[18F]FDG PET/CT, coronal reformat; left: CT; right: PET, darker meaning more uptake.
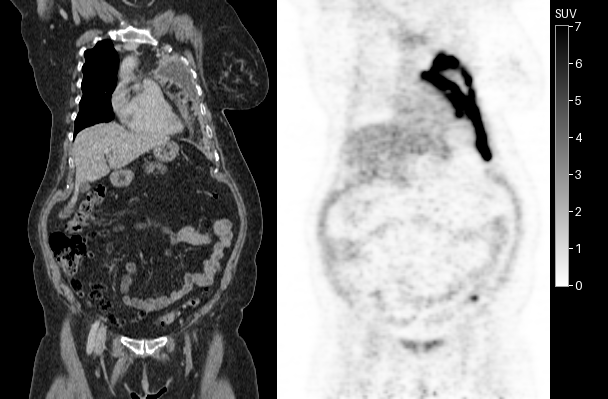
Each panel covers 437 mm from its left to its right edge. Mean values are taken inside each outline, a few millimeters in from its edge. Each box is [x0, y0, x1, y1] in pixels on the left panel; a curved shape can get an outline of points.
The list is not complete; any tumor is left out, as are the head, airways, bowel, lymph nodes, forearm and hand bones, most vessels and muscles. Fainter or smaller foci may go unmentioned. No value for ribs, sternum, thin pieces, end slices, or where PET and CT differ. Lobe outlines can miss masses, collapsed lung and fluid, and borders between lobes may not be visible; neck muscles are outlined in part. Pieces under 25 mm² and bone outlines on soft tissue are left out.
The plane lies in the front part of the trunk.
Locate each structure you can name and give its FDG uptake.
On this slice:
Gallbladder: [79, 182, 89, 192]
Liver: outline 97,124 117,124 128,133 149,133 150,135 162,135 168,139 140,154 125,166 115,169 110,168 107,173 98,179 79,183 76,199 67,216 62,218 58,214 63,213 75,190 74,140 79,131; SUVmean 2.4
Right middle lobe: [75, 84, 114, 132]; SUVmean 0.6
Right upper lobe: [81, 41, 118, 85]; SUVmean 0.6
Pancreas: [143, 163, 165, 173]; SUVmean 0.8
Stomach: [154, 140, 178, 162] and [110, 169, 133, 186]; SUVmean 2.1
Myocardium: [166, 112, 182, 132]
Right atrium: [112, 84, 127, 121]; SUVmean 1.6
Right ventricle: [126, 81, 176, 134]; SUVmean 1.9
Aorta: [120, 56, 135, 81]; SUVmean 1.5
Right femoral artery: [86, 320, 98, 351]; SUVmean 1.1
Left femoral vein: [185, 335, 188, 344]
Right femoral vein: [96, 326, 104, 347]; SUVmean 1.2
Portal and splenic vein: [104, 150, 109, 154]
Left pubic bone: [145, 337, 166, 355]; SUVmean 3.2
Right pubic bone: [121, 335, 142, 353]; SUVmean 2.8
Sternum: [121, 26, 155, 44]
Right ribs: [110, 32, 113, 38] and [93, 37, 100, 42] and [79, 47, 85, 55] and [77, 62, 81, 70] and [77, 79, 80, 87] and [76, 96, 79, 104] and [71, 112, 76, 119] and [69, 133, 72, 141] and [69, 159, 72, 166]
Left ribs: [182, 58, 186, 65] and [191, 69, 195, 78] and [196, 86, 200, 95] and [200, 105, 204, 113] and [206, 126, 210, 136] and [216, 154, 217, 160]
Increased uptake in the chest, left of the midline covers [141, 51, 214, 160] (peak above SUV 7, the top of the scale).
There is also increased uptake at [194, 296, 199, 299] (peak SUV 5.6 in this picture), outside the named organs.